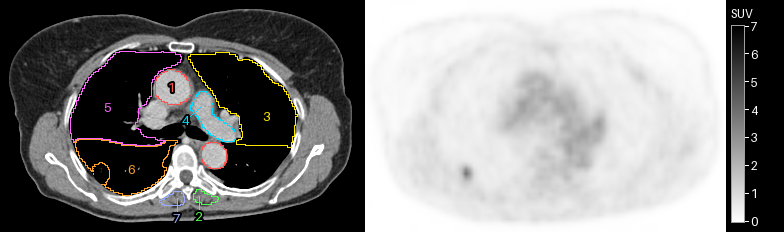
PET/CT with FDG, axial slice; left: CT; right: PET, darker meaning more uptake.
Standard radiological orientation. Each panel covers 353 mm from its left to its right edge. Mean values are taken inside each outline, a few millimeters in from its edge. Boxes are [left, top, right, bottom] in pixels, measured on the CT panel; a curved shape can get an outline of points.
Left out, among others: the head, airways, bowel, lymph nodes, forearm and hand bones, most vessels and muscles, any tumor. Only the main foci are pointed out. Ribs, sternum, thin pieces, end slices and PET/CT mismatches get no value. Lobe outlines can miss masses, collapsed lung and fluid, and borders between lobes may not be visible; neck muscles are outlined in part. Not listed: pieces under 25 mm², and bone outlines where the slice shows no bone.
Thoracic level.
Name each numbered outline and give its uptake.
1: aorta, SUVmean 2.0
2: left deep back muscles
3: left upper lobe, SUVmean 0.5
4: pulmonary artery, SUVmean 2.1
5: right upper lobe, SUVmean 0.5
6: right lower lobe, SUVmean 0.6
7: right deep back muscles, SUVmean 1.0
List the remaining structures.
Left lower lobe: [213, 143, 289, 188]; SUVmean 0.6
Left scapula: [270, 145, 323, 202]
Right scapula: [45, 153, 96, 199]
Sternum: [169, 42, 193, 52]
Vertebrae (parts of two levels): [173, 146, 195, 167] and outline 176,166 178,168 195,166 197,178 211,186 215,193 207,192 200,185 192,184 192,169 181,168 178,171 181,185 176,185 171,192 159,196 162,189 175,179 and [182, 186, 192, 198]
Right ribs: [102, 41, 140, 62] and [65, 94, 75, 124] and [71, 152, 87, 181] and outline 170,167 173,172 171,179 152,198 121,204 107,196 129,197 147,191 166,175
Left ribs: [256, 60, 284, 85] and [295, 99, 303, 118] and [290, 132, 300, 156] and outline 200,167 209,177 229,188 249,189 269,180 274,181 255,195 221,193 199,175